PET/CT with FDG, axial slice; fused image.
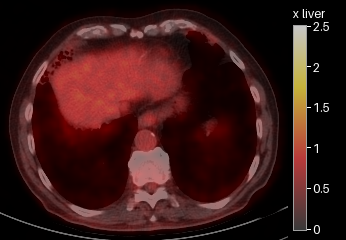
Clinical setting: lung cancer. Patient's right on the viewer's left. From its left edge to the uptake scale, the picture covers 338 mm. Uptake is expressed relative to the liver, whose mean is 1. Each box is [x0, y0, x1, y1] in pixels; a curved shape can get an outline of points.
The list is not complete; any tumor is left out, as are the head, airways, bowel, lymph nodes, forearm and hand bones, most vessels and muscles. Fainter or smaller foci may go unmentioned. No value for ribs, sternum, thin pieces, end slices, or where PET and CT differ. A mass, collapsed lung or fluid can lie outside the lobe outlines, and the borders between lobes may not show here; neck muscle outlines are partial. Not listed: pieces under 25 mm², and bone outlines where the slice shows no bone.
Level of the lung bases and upper abdomen.
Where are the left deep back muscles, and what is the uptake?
At [157, 202, 196, 219]; mean uptake 0.3 times the liver's.
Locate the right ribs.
At [33, 63, 46, 85] and [26, 105, 31, 121] and [28, 136, 34, 154] and [39, 170, 51, 190] and [71, 205, 102, 216].
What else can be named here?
Liver: [52, 51, 174, 126]; mean uptake on this slice 0.9 times the whole liver's mean
Right deep back muscles: [109, 204, 148, 222]; mean uptake 0.3 times the liver's
Left ribs: [231, 52, 244, 70] and [251, 87, 259, 103] and [256, 120, 261, 138] and [247, 156, 258, 181] and [198, 199, 228, 208]
Inferior vena cava: [105, 105, 119, 118]
Stomach: [178, 99, 183, 108]
Left upper lobe: [186, 32, 222, 76]
Left lower lobe: [161, 64, 255, 200]; mean uptake 0.2 times the liver's
Vertebra: [133, 154, 167, 186] and [127, 191, 178, 210]
Aorta: [134, 129, 156, 150]; mean uptake 0.7 times the liver's
Right lower lobe: [32, 83, 136, 208]; mean uptake 0.3 times the liver's